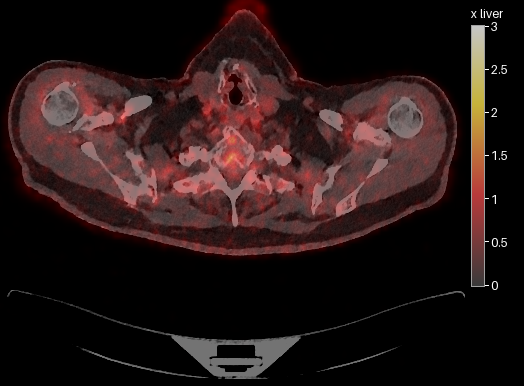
FDG PET/CT, axial view; fused image.
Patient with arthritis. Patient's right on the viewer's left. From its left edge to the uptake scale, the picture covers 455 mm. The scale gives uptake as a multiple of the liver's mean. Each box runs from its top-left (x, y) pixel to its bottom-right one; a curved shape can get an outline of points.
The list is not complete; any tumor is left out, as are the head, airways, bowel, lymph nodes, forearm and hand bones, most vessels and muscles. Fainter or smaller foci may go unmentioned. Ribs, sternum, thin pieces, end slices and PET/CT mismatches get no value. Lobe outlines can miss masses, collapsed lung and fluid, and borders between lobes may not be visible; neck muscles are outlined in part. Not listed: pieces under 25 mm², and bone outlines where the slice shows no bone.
The slice passes through the thoracic inlet.
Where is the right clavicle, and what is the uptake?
At (121, 94) to (152, 116); mean uptake 0.1 times the liver's.
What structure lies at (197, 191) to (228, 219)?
Right deep back muscles, mean uptake 0.4 times the liver's.
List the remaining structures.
Left humerus: (385, 93) to (424, 139); mean uptake 0.1 times the liver's
Vertebrae (parts of three levels): (218, 128) to (251, 149) and (215, 148) to (252, 167) and outline (213, 170) (220, 174) (229, 190) (237, 190) (242, 179) (252, 173) (271, 193) (265, 195) (244, 190) (234, 203) (235, 227) (232, 205) (221, 190) (209, 190) (198, 196) (193, 193) (202, 176) (208, 176); mean uptake 0.8 times the liver's
Right humerus: (40, 79) to (79, 127); mean uptake 0.1 times the liver's
Right thyroid lobe: (210, 93) to (220, 109)
Left deep back muscles: (240, 191) to (267, 220); mean uptake 0.4 times the liver's
Left clavicle: (318, 108) to (341, 127)
Right ribs: (178, 147) to (198, 165) and (175, 174) to (200, 191)
Right scapula: outline (100, 105) (109, 105) (117, 117) (112, 126) (98, 127) (92, 133) (95, 149) (109, 169) (117, 173) (116, 166) (125, 173) (121, 176) (129, 175) (129, 162) (121, 155) (121, 151) (125, 151) (131, 154) (141, 173) (154, 176) (155, 192) (139, 198) (135, 204) (127, 201) (103, 166) (83, 152) (81, 145) (86, 141) (86, 134) (69, 132) (81, 113) (94, 111); mean uptake 0.4 times the liver's
Left scapula: outline (379, 157) (387, 159) (387, 164) (363, 183) (349, 212) (335, 216) (333, 209) (326, 204) (313, 210) (316, 191) (323, 190) (333, 177) (341, 176) (335, 183) (338, 186) (326, 194) (327, 202) (341, 199) (357, 188) and (351, 116) to (393, 147); mean uptake 0.5 times the liver's
Left ribs: (270, 146) to (291, 164) and (262, 175) to (294, 193)